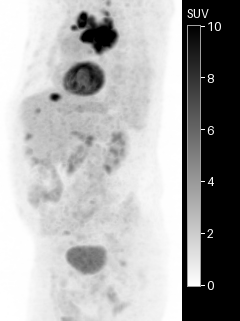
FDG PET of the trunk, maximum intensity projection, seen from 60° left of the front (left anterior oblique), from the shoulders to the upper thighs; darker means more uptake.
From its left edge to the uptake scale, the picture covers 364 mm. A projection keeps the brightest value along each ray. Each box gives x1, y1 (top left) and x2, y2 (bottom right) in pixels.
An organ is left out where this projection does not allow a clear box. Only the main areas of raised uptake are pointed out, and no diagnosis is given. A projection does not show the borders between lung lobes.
From top to bottom:
Heart: x1=49 y1=47 x2=107 y2=100; peak above SUV 10, the top of the scale
Liver: x1=16 y1=84 x2=103 y2=176; projected value about SUV 2.4
Left kidney: x1=97 y1=127 x2=133 y2=179; peak SUV 5.4 in this picture
Right kidney: x1=59 y1=128 x2=101 y2=180; peak SUV 5.8 in this picture
Increased uptake in the chest, left of the midline covers x1=61 y1=7 x2=119 y2=59 (peak above SUV 10, the top of the scale). A focus of increased uptake lies in the chest, left of the midline, at x1=104 y1=0 x2=112 y2=7; peak SUV 4.6 in this picture.
Further areas of uptake project over the abdomen or pelvis at x1=66 y1=245 x2=105 y2=275; peak SUV 6.1 in this picture.